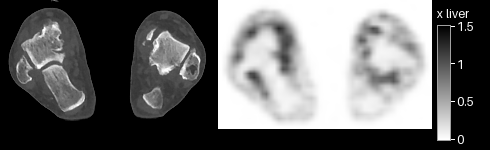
FDG PET/CT, axial view (bone window); left: CT; right: PET, darker meaning more uptake.
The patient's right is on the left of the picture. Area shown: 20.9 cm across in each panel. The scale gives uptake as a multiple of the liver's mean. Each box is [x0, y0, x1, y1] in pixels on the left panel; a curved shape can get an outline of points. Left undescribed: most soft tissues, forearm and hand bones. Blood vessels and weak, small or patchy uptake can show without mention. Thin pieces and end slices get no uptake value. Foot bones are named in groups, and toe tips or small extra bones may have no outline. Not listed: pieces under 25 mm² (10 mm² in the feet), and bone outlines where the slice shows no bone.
Ankle or foot level.
Left fibula [178, 50, 200, 79]: about 0.3 x liver. Right fibula: [15, 54, 34, 82]. The left tibia is at [144, 28, 156, 43]. Left tarsal bones [141, 28, 191, 110]: about 0.2 x liver outside the focus. Right tarsal bones [22, 20, 85, 112]: about 0.1 x liver outside the foci.
There is a focus of increased uptake at the edge of the right tarsal bones (up to 1.2 x liver), at [53, 23, 74, 71]. Focal uptake at the edge of the right tarsal bones, at [28, 27, 38, 37]: up to 1.1 x liver. Focal uptake at the edge of the left tarsal bones, at [150, 27, 160, 33]: up to 1.1 x liver. A focus of increased uptake lies in the right ankle or foot, next to the right tarsal bones, at [30, 72, 42, 84]; up to 1.1 x liver. A focus of increased uptake lies in the left ankle or foot, next to the left tibia, at [141, 38, 147, 42]; up to 0.9 x liver. A blood vessel, other physiologic uptake, inflammation or a lesion can look like this.